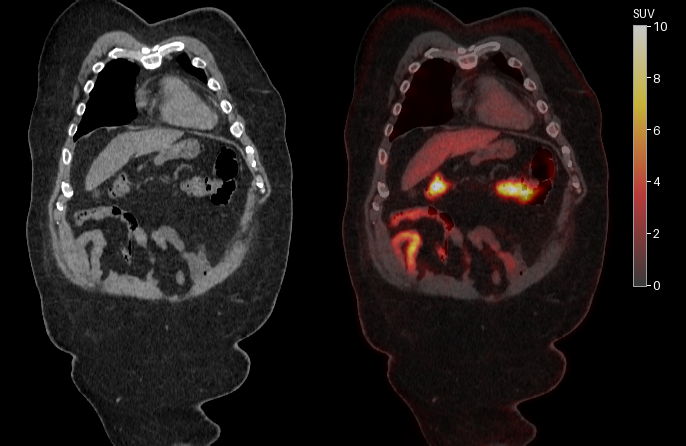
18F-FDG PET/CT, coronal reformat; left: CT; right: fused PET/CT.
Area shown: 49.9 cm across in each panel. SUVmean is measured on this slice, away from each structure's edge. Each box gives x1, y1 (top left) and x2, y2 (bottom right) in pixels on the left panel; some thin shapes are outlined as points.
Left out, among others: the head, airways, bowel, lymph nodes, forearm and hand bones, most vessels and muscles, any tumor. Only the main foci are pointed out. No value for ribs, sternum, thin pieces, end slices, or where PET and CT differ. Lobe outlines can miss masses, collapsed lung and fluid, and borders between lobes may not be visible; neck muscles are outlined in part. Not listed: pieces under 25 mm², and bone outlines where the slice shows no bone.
The plane lies in the front part of the trunk.
Gallbladder: x1=92 y1=189 x2=99 y2=198. Liver, x1=84 y1=129 x2=182 y2=190, mean SUV 2.1. The middle lobe of the right lung is at x1=74 y1=86 x2=135 y2=139, mean SUV 0.3. The upper lobe of the left lung is at outline 183,52 189,58 191,65 203,70 206,81 197,78 195,74 192,74 178,62 178,56. The upper lobe of the right lung is at x1=89 y1=58 x2=138 y2=93, mean SUV 0.3. Stomach with its contents, x1=154 y1=138 x2=199 y2=165, mean SUV 1.1. Right ventricle x1=160 y1=77 x2=214 y2=128: mean SUV 1.1. Sternum at x1=140 y1=47 x2=160 y2=69. Right ribs: x1=109 y1=49 x2=116 y2=57 and x1=93 y1=63 x2=103 y2=72 and x1=84 y1=80 x2=92 y2=92 and x1=77 y1=103 x2=84 y2=114 and x1=69 y1=124 x2=76 y2=135 and x1=63 y1=150 x2=69 y2=163 and x1=62 y1=182 x2=68 y2=197. Left ribs: x1=194 y1=58 x2=204 y2=67 and x1=210 y1=79 x2=219 y2=90 and x1=221 y1=101 x2=230 y2=113 and x1=234 y1=122 x2=242 y2=135.
There is also increased uptake at x1=180 y1=182 x2=221 y2=202, x1=79 y1=233 x2=103 y2=265 and x1=91 y1=213 x2=95 y2=216 (brightest of these: peak above the display maximum of SUV 10), outside the named organs. Uptake is also increased at x1=110 y1=175 x2=131 y2=197 (peak above the display maximum of SUV 10).